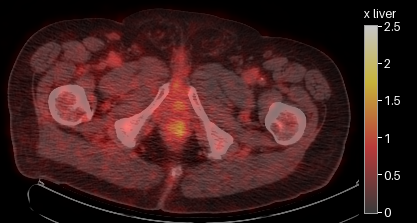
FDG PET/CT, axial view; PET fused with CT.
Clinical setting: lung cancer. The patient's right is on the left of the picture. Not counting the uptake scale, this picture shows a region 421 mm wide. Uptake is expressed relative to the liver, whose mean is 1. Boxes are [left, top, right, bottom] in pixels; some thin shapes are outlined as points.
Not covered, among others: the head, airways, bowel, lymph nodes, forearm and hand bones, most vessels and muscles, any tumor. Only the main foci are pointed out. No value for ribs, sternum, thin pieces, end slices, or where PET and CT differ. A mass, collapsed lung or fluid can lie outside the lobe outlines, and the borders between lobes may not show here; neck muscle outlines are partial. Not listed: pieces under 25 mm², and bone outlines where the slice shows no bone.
Pelvis.
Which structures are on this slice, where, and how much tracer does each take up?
Structures:
Left gluteus maximus: [184, 150, 300, 197]; mean uptake 0.3 times the liver's
Right gluteus maximus: [40, 126, 157, 188]; mean uptake 0.4 times the liver's
Left iliopsoas: [261, 90, 280, 106]; mean uptake 0.4 times the liver's
Right iliopsoas: [79, 75, 92, 89]
Left inferior pubic (ischiopubic) ramus and ischium: outline 189,87 195,90 208,120 232,138 231,144 220,158 209,155 209,141 189,99; mean uptake 0.6 times the liver's
Right inferior pubic (ischiopubic) ramus and ischium: outline 167,83 167,94 138,130 133,138 134,144 131,147 122,144 116,133 115,122 143,111 153,101 159,89; mean uptake 0.7 times the liver's
Coccyx or lowest sacrum: [172, 167, 180, 176]
Left femur: [265, 102, 305, 145]; mean uptake 0.4 times the liver's
Right femur: [48, 85, 90, 126]; mean uptake 0.5 times the liver's